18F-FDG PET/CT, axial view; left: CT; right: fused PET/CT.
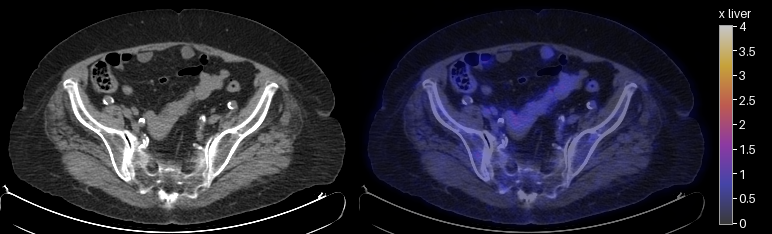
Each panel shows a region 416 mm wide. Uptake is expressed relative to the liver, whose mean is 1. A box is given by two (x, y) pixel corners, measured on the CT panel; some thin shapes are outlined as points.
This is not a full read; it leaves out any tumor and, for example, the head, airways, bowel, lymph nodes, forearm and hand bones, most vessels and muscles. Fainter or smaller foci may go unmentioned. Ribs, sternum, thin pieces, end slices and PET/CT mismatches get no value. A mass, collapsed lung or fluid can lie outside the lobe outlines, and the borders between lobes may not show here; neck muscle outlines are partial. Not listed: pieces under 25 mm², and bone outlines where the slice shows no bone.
Pelvic level.
Left iliac artery at (228, 101)-(237, 109). Right iliac artery at (104, 97)-(112, 103). The left iliac vein is at (207, 114)-(218, 124). Right iliac vein at (123, 109)-(132, 118). The left paraspinal muscles are at (180, 199)-(186, 203). Right paraspinal muscles: (141, 192)-(161, 204). Left gluteus maximus, outline (275, 157) (285, 159) (285, 165) (280, 171) (252, 180) (212, 202) (201, 202) (202, 194) (235, 168), about 0.3 x liver. Right gluteus maximus (62, 152)-(137, 203): about 0.3 x liver. The left gluteus medius is at outline (288, 102) (293, 103) (296, 108) (289, 148) (282, 153) (255, 156) (233, 164) (232, 160) (250, 142) (279, 120), about 0.3 x liver. Right gluteus medius outline (52, 109) (58, 110) (75, 132) (100, 145) (108, 159) (102, 160) (79, 149) (57, 147) (47, 128) (48, 115): about 0.4 x liver. Left gluteus minimus, outline (275, 96) (281, 101) (275, 120) (264, 131) (245, 141) (245, 138) (261, 124), about 0.3 x liver. The right gluteus minimus is at outline (62, 94) (66, 96) (75, 116) (96, 138) (82, 132) (70, 123) (62, 104). Left iliopsoas muscle, outline (261, 87) (263, 93) (253, 111) (240, 123) (223, 129) (220, 124) (222, 115) (228, 111) (240, 111), about 0.3 x liver. Right iliopsoas muscle, (82, 96)-(123, 128), about 0.4 x liver. Left iliac bone, outline (270, 84) (276, 84) (277, 87) (263, 120) (238, 142) (224, 167) (206, 186) (208, 150) (213, 140) (225, 130) (245, 121) (257, 108), about 0.5 x liver. Right iliac bone outline (68, 79) (76, 84) (84, 108) (95, 120) (111, 129) (125, 132) (130, 150) (130, 174) (127, 180) (116, 172) (102, 138) (75, 115) (69, 94) (63, 85): about 0.6 x liver. Sacrum, outline (127, 134) (136, 138) (144, 154) (142, 158) (145, 170) (151, 175) (158, 172) (160, 164) (172, 166) (184, 175) (192, 174) (196, 169) (196, 159) (208, 143) (204, 183) (196, 189) (196, 196) (184, 195) (187, 186) (183, 183) (162, 188) (167, 194) (175, 192) (178, 195) (169, 206) (159, 196) (162, 187) (160, 183) (153, 183) (148, 191) (142, 193) (140, 185) (131, 175) (131, 143), about 0.5 x liver.